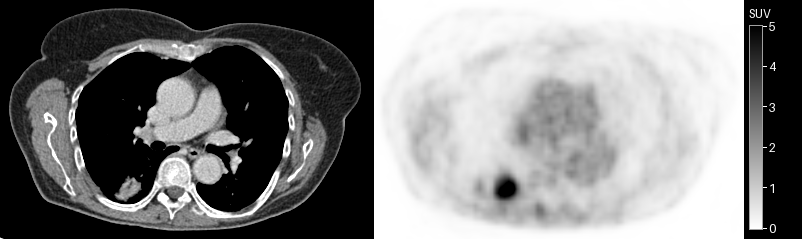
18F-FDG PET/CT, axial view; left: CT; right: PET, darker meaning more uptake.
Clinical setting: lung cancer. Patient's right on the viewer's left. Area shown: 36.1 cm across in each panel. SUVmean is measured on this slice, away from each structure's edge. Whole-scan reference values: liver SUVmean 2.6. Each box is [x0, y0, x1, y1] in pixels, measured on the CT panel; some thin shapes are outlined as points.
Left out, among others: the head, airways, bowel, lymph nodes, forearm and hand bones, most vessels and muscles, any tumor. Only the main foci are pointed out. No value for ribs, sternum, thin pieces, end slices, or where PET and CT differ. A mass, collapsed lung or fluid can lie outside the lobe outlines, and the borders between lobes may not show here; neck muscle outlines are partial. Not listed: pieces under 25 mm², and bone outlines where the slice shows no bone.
Chest.
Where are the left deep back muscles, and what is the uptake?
At [176, 209, 206, 223]; SUVmean 1.5.
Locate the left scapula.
At [288, 140, 312, 180].
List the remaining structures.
Left lower lobe: [197, 161, 270, 211]; SUVmean 0.8, well below the liver
Right deep back muscles: [144, 204, 167, 220]; SUVmean 1.8
Pulmonary artery: [153, 87, 221, 140] and [234, 158, 240, 165]; SUVmean 2.0, below the liver
Right upper lobe: [76, 52, 189, 171]; SUVmean 0.5, well below the liver
Vertebrae (parts of two levels): [159, 158, 190, 188] and [159, 194, 167, 199] and [179, 194, 190, 200] and [157, 198, 184, 217] and [193, 204, 203, 213]
Left upper lobe: [193, 46, 287, 174]; SUVmean 0.6, well below the liver
Right lower lobe: [90, 147, 160, 188]
Right ribs: [110, 47, 136, 62] and [73, 86, 83, 102] and [68, 109, 73, 123] and [71, 127, 76, 140] and [74, 147, 84, 170] and outline 156,182 159,186 158,191 147,203 135,210 113,208 99,199 99,197 106,198 119,204 135,204 151,192
Aorta: [157, 78, 193, 114] and [193, 155, 220, 183]; SUVmean 2.0, below the liver
Sternum: [174, 45, 199, 60]
Right scapula: outline 45,113 50,114 56,120 56,125 50,135 50,144 69,180 73,194 64,188 65,175 48,145 47,138 52,126 45,121
Left ribs: [264, 58, 283, 77] and [285, 89, 293, 105] and [288, 115, 293, 129] and [282, 140, 289, 156] and outline 276,171 277,180 266,199 252,213 243,216 210,216 198,206 189,192 192,184 198,196 211,208 231,215 246,214 256,205 257,198 264,193
There is a focus of increased uptake in the chest, right of the midline, next to a right rib (peak above SUV 5, the top of the scale), at [121, 177, 142, 199].